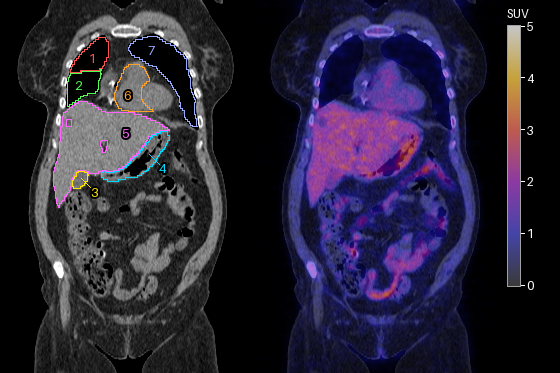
PET/CT with FDG, coronal view; left: CT; right: fused PET/CT.
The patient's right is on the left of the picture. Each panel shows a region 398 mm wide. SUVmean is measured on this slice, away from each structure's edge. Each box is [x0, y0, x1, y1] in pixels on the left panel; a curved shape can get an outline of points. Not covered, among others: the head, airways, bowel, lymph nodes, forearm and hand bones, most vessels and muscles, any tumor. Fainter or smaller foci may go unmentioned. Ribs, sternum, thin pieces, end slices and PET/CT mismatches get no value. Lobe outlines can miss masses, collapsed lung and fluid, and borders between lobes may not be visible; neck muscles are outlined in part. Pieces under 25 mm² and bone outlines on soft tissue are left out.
The plane lies in the front part of the trunk.
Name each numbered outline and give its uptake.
1: upper lobe of the right lung, mean SUV 0.4
2: middle lobe of the right lung, mean SUV 0.4
3: gallbladder, mean SUV 1.7
4: stomach with its contents, mean SUV 2.1
5: liver, mean SUV 2.1
6: right ventricle, mean SUV 1.5
7: upper lobe of the left lung, mean SUV 0.5
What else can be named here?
Heart muscle: [142, 81, 172, 111]; mean SUV 1.2
Right atrium: [100, 73, 110, 93]
Left ventricle: [150, 88, 169, 106]; mean SUV 1.4
Pulmonary artery: [135, 62, 141, 65]
Right iliac bone: [53, 261, 62, 276]
Sternum: [112, 24, 139, 36]
Right ribs: [92, 34, 97, 38] and [78, 45, 83, 50] and [67, 60, 71, 66] and [62, 77, 66, 85] and [60, 97, 64, 108] and [56, 114, 59, 125] and [53, 139, 54, 145]
Left ribs: [154, 32, 162, 36] and [170, 41, 177, 46] and [184, 52, 189, 59] and [189, 69, 194, 78] and [194, 88, 199, 98] and [198, 116, 202, 126]